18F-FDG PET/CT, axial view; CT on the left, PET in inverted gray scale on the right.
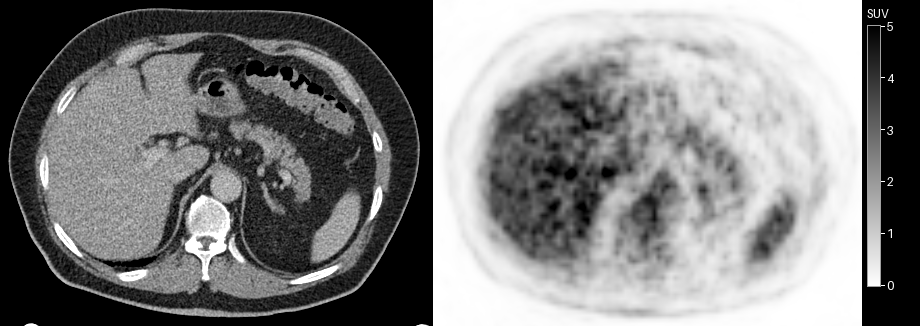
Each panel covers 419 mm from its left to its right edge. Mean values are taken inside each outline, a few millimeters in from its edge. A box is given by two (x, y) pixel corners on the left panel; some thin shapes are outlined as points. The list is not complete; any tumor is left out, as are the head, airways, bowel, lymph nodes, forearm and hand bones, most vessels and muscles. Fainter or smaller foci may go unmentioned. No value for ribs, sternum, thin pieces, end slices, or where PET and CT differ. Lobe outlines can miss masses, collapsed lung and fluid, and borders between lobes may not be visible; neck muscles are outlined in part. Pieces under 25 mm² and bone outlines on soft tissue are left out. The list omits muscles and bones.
Abdominal level.
Outlined structures:
- Left adrenal gland: (262, 183)-(277, 210)
- Liver: (49, 53)-(208, 259); SUVmean 3.4
- Right lower lobe: (129, 259)-(150, 266)
- Pancreas: outline (243, 122) (251, 128) (270, 130) (287, 143) (291, 159) (302, 159) (310, 174) (307, 201) (295, 201) (295, 176) (282, 166) (279, 158) (271, 158) (256, 139) (237, 138) (232, 133) (232, 125); SUVmean 2.5
- Spleen: (309, 188)-(361, 263); SUVmean 3.1
- Stomach: (197, 77)-(247, 116); SUVmean 1.9
- Aorta: (211, 171)-(241, 201); SUVmean 3.2
- Inferior vena cava: (171, 165)-(194, 182); SUVmean 4.4
- Portal and splenic vein: (138, 142)-(167, 166) and (282, 171)-(291, 184); SUVmean 3.2